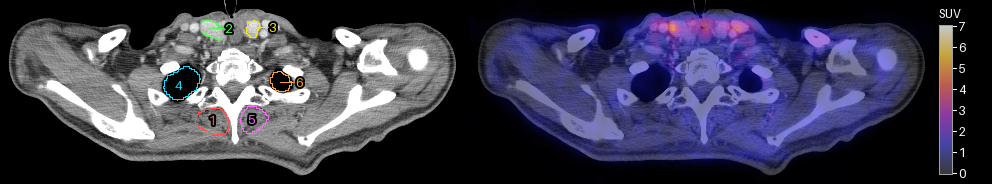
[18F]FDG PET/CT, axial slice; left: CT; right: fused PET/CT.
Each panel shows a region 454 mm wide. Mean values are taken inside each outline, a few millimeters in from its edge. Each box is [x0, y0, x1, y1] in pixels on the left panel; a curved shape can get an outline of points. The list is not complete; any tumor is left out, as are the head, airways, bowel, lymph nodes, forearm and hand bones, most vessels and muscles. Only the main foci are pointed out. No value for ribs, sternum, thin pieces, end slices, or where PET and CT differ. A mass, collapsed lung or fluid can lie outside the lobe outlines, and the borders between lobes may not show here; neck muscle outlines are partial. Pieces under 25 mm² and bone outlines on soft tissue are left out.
Lower neck and top of the chest.
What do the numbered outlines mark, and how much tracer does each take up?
1: right deep back muscles, SUVmean about 1.1
2: right thyroid lobe
3: left thyroid lobe
4: right upper lobe
5: left deep back muscles, SUVmean about 1.3
6: left upper lobe
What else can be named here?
Left clavicle: [336, 29, 360, 47]; SUVmean about 2.2
Right clavicle: [94, 29, 125, 54]; SUVmean about 0.9
Left humerus: [403, 44, 430, 74]; SUVmean about 1.3
Left scapula: outline 355,86 362,88 364,98 382,90 393,92 395,96 388,102 353,114 310,144 301,143 299,137 326,124 342,111 350,89 and [358, 39, 397, 77]; SUVmean about 0.8
Right scapula: outline 40,78 60,83 93,109 117,121 123,120 128,112 125,99 113,89 120,88 133,99 134,112 144,119 153,136 149,139 124,139 102,131 81,108 39,86 and [67, 44, 97, 64]; SUVmean about 0.8
Vertebrae (parts of three levels): [218, 49, 248, 60] and [217, 61, 249, 83] and outline 247,86 268,103 243,104 237,114 237,140 233,142 232,123 227,112 220,105 200,108 198,104 215,88 219,88 230,103 236,103; SUVmean about 0.9
Right ribs: [161, 63, 179, 73] and [207, 64, 215, 71] and [186, 87, 207, 102] and [149, 89, 166, 103]
Left ribs: [251, 62, 261, 70] and [283, 66, 302, 77] and [258, 86, 308, 102]
Focal uptake at the edge of the right thyroid lobe, at [196, 23, 209, 32]: peak SUV 4.9 in this picture. There is a focus of increased uptake in the lower neck or upper chest, left of the midline, next to the left thyroid lobe (peak SUV 3.9 in this picture), at [263, 24, 272, 31].